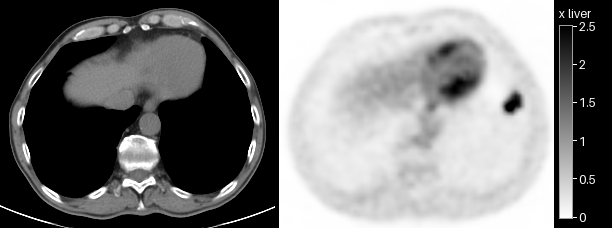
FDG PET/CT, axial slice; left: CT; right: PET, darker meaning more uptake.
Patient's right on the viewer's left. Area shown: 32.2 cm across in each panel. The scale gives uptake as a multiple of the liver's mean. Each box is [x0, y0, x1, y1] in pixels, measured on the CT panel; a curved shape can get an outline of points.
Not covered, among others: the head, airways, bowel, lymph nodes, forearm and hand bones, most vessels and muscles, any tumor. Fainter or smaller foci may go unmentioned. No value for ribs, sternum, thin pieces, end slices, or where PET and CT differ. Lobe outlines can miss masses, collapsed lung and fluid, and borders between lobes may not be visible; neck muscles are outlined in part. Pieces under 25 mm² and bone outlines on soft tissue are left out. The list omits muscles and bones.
Level of the lung bases and upper abdomen.
[{"structure": "liver", "location": "[69, 61, 141, 102]"}, {"structure": "lower lobe of the left lung", "location": "[159, 81, 252, 192]", "uptake": "about 0.2 x liver"}, {"structure": "lower lobe of the right lung", "location": "[23, 69, 139, 196]", "uptake": "about 0.2 x liver"}, {"structure": "middle lobe of the right lung", "location": "outline 107,37 113,38 106,47 80,57 66,68 36,83 60,49 67,44"}, {"structure": "upper lobe of the left lung", "location": "[204, 38, 240, 86]", "uptake": "about 0.2 x liver"}, {"structure": "heart muscle", "location": "[158, 41, 205, 97]", "uptake": "peak above the display maximum of 2.5 x liver"}, {"structure": "left ventricle", "location": "[177, 48, 197, 74]"}, {"structure": "right ventricle", "location": "[141, 36, 185, 76]", "uptake": "about 1.7 x liver"}, {"structure": "aorta", "location": "[139, 113, 161, 134]", "uptake": "about 0.8 x liver"}, {"structure": "IVC", "location": "[105, 90, 132, 110]", "uptake": "about 0.8 x liver"}]
There is a focus of increased uptake in the left lung field, in or next to the lower lobe of the left lung (peak above the display maximum of 2.5 x liver), at [224, 92, 242, 113].